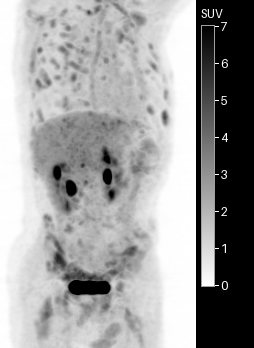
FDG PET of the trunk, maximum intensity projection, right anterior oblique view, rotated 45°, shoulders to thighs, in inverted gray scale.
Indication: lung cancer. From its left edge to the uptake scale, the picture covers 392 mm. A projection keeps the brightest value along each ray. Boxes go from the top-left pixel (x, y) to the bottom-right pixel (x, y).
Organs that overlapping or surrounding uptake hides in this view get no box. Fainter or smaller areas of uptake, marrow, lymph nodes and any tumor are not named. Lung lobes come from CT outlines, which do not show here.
| Structure | Location | Uptake |
|---|---|---|
| liver | (31, 110) to (142, 198) | around SUV 3.1 as projected |
| left kidney | (93, 139) to (128, 207) | peak above the display maximum of SUV 7 |
| right kidney | (43, 158) to (82, 218) | peak above the display maximum of SUV 7 |
| bladder | (66, 271) to (114, 300) | peak above the display maximum of SUV 7 |
Increased uptake over the right pelvic bone covers (53, 241) to (67, 270) (SUV up to 6.2 here). A focus of increased uptake lies over a left rib, at (162, 112) to (168, 120); SUV up to 5.0 here.
Further areas of uptake project over the abdomen or pelvis at (62, 269) to (82, 282), (82, 272) to (109, 281), (108, 268) to (118, 275), (72, 266) to (79, 271) and (66, 289) to (74, 296); brightest of these: SUV up to 6.0 here.